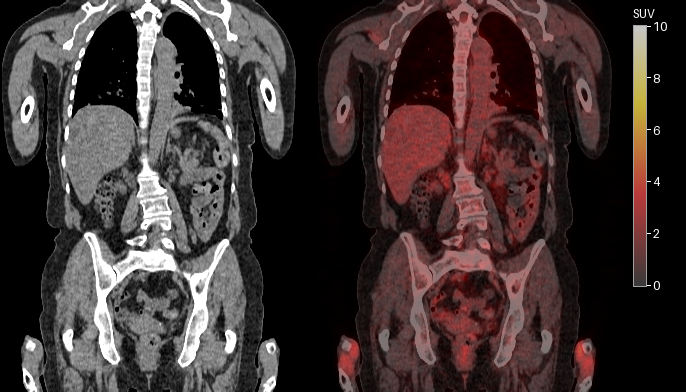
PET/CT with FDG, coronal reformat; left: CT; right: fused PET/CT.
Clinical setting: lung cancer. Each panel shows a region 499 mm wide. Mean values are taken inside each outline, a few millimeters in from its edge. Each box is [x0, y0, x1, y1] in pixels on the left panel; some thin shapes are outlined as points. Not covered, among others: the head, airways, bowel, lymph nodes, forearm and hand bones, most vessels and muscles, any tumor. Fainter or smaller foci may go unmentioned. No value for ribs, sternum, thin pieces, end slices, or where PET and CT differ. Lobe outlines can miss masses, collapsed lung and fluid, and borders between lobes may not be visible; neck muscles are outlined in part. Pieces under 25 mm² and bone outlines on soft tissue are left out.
The plane lies in the back part of the trunk.
Outlined structures:
Left adrenal: [166, 141, 173, 151]
Right adrenal: [131, 137, 134, 145]
Right kidney: [117, 180, 126, 194]
Liver: [66, 105, 133, 203]; mean SUV 2.2
Lower lobe of the left lung: [179, 92, 191, 104] and [201, 109, 221, 117] and [183, 86, 187, 91]
Lower lobe of the right lung: [72, 53, 135, 121]; mean SUV 0.7
Upper lobe of the left lung: [163, 13, 220, 110]; mean SUV 0.7
Upper lobe of the right lung: [77, 13, 135, 78]; mean SUV 0.6
Pancreas: [180, 152, 199, 170]; mean SUV 1.6
Spleen: outline 182,116 183,118 196,118 200,122 207,122 211,126 215,126 224,137 224,147 220,147 216,139 208,132 204,132 197,127 196,121 188,119 171,127 171,122; mean SUV 1.1
Stomach with its contents: [171, 129, 178, 136]
Aorta: [149, 39, 174, 160]; mean SUV 1.8
Left paraspinal muscles: [152, 0, 160, 5]
Right paraspinal muscles: [130, 0, 142, 8]
Left gluteus maximus: [214, 368, 232, 391] and [235, 308, 241, 327]; mean SUV 0.6
Right gluteus maximus: [62, 362, 81, 391] and [56, 287, 67, 325]; mean SUV 0.6
Left gluteus medius: [212, 246, 240, 325]; mean SUV 0.8
Right gluteus medius: [65, 238, 92, 308]; mean SUV 0.8
Left psoas muscle: outline 165,182 170,188 184,223 185,237 187,238 185,247 181,247 175,230 173,210 169,205 169,191 164,187; mean SUV 0.7
Left iliacus muscle: [191, 248, 212, 269]; mean SUV 0.9
Right psoas muscle: [122, 191, 137, 230]; mean SUV 0.9
Right iliacus muscle: [101, 242, 111, 258]
Left iliac bone, acetabulum and ischium: outline 223,238 226,238 228,243 213,266 206,285 204,300 206,322 203,331 199,334 199,342 193,359 184,367 181,367 178,358 183,350 186,328 190,322 194,307 190,278 194,272 201,272 208,267 213,260 214,249; mean SUV 1.1
Right iliac bone and ischium: outline 85,233 95,234 102,258 114,270 115,284 109,289 104,299 109,322 111,323 112,342 118,356 116,363 110,363 104,357 99,344 99,330 94,322 94,313 98,303 96,272 94,271 92,249 84,235; mean SUV 1.1
Sacrum: [113, 249, 185, 282]; mean SUV 1.4
Left femur: [225, 330, 235, 352]
Right femur: [63, 328, 72, 352]
Left humerus: [260, 77, 274, 112]; mean SUV 0.8
Right humerus: [21, 96, 33, 123]; mean SUV 0.8
Left scapula: outline 221,0 226,0 229,4 228,29 232,34 235,34 235,40 228,40 226,28 219,16 204,12 197,5 199,4 206,11 207,9 212,9 213,13 220,13 223,10; mean SUV 0.9
Right scapula: outline 105,2 106,5 102,10 96,10 83,23 79,23 76,26 70,50 65,50 63,43 73,37 76,23 85,18 83,4 90,4 93,8 96,8; mean SUV 1.1
Vertebrae (parts of 16 levels): [145, 0, 149, 1] and [162, 0, 165, 3] and [139, 4, 157, 12] and [136, 11, 142, 20] and [143, 11, 156, 25] and [140, 26, 156, 40] and [138, 39, 154, 53] and [136, 53, 151, 67] and [136, 66, 149, 80] and [136, 81, 149, 93] and [136, 94, 149, 108] and [139, 109, 148, 123] and [141, 126, 145, 128] and [138, 158, 154, 175] and [136, 176, 165, 196] and [141, 195, 170, 217] and [154, 218, 170, 228] and [140, 219, 149, 228] and [126, 234, 145, 245] and [162, 238, 173, 248] and [154, 249, 160, 250]; mean SUV 1.9
Right ribs: [131, 13, 135, 18] and [136, 24, 139, 31] and [86, 30, 93, 42] and [80, 49, 83, 57] and [75, 60, 79, 68] and [72, 75, 76, 83] and [70, 90, 73, 98] and [68, 105, 71, 115] and [65, 126, 67, 140] and [62, 156, 64, 166] and [65, 184, 68, 192]
Left ribs: outline 172,0 179,0 180,2 185,4 195,13 198,17 198,20 184,8 178,7 174,3 171,3 and [156, 13, 160, 16] and [157, 26, 159, 31] and [206, 28, 212, 38] and [213, 41, 217, 50] and [216, 54, 221, 63] and [219, 69, 223, 78] and [220, 84, 224, 95] and [221, 103, 226, 115] and [226, 126, 231, 138] and [232, 154, 236, 164] and [230, 182, 234, 190]